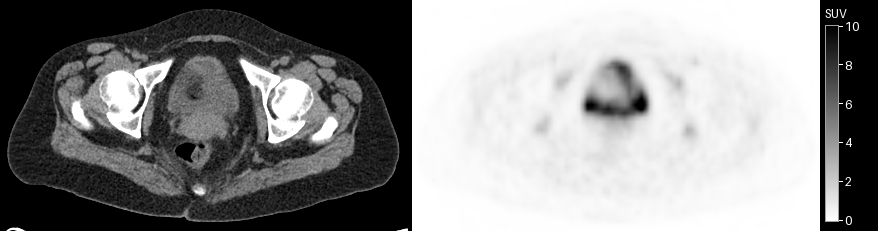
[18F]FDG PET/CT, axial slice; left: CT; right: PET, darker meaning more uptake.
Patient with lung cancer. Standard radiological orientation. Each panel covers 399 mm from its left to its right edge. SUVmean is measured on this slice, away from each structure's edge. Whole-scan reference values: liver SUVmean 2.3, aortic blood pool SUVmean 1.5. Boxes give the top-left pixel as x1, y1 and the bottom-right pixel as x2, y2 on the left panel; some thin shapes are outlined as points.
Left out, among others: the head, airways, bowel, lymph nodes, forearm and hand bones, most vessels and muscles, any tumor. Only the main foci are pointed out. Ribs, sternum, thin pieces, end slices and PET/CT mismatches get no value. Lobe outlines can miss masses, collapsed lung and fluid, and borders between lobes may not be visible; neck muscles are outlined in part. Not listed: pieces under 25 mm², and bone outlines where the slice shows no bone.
The slice passes through the pelvis.
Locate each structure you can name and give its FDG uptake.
Urinary bladder x1=186 y1=56 x2=237 y2=110: peak over SUV 10, where the scale ends. Left femoral artery: x1=280 y1=56 x2=288 y2=64. The right femoral artery is at x1=132 y1=51 x2=139 y2=58. Left femoral vein at x1=271 y1=60 x2=279 y2=67. Right femoral vein at x1=140 y1=54 x2=147 y2=61. Left gluteus maximus outline 342,139 350,142 350,153 328,169 234,198 218,195 221,186 241,174 281,160 316,153: SUVmean about 0.6. Right gluteus maximus outline 61,128 71,129 92,145 131,154 156,166 174,180 176,192 171,195 154,192 110,167 63,155 55,147 55,136: SUVmean about 0.6. Right gluteus medius at x1=58 y1=91 x2=77 y2=124. Left iliopsoas x1=291 y1=62 x2=319 y2=88: SUVmean about 0.6. Right iliopsoas, x1=104 y1=51 x2=130 y2=67, SUVmean about 0.6. Left ilium, acetabulum and superior pubic ramus outline 240,59 279,77 268,93 268,101 273,102 281,117 302,122 296,133 277,142 269,141 263,97 241,68: SUVmean about 1.6. The right ilium, acetabulum and superior pubic ramus are at outline 168,60 173,61 167,73 148,94 140,117 139,138 115,127 108,114 131,105 137,93 135,71, SUVmean about 1.3. Coccyx or lowest sacrum: x1=194 y1=185 x2=204 y2=193. Left femur, x1=272 y1=78 x2=313 y2=121 and x1=311 y1=116 x2=337 y2=142, SUVmean about 0.5. Right femur, x1=99 y1=70 x2=139 y2=113 and x1=71 y1=100 x2=90 y2=128, SUVmean about 0.4.
Increased uptake in or close to the urinary bladder lies at x1=171 y1=61 x2=236 y2=120; peak over SUV 10, where the scale ends.